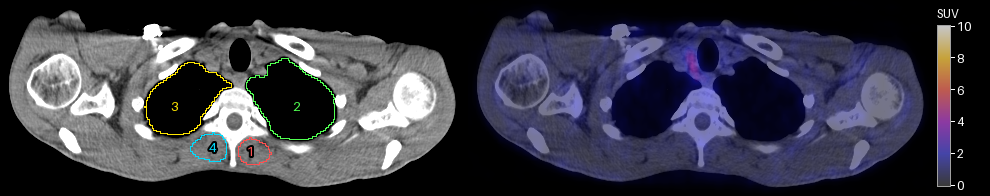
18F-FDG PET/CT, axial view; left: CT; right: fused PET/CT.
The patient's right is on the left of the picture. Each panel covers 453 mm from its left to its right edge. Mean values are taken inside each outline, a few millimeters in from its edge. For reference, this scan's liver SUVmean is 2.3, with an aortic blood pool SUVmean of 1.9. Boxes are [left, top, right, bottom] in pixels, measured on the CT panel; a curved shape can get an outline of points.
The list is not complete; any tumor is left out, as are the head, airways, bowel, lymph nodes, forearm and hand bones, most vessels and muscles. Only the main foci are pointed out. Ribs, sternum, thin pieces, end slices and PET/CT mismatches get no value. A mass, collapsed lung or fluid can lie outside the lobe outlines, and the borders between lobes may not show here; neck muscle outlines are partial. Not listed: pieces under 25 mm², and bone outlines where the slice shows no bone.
Thoracic level.
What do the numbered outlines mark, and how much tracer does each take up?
1: left deep back muscles, SUVmean 0.7
2: left upper lobe, SUVmean 0.5, well below the liver
3: right upper lobe, SUVmean 0.6, well below the liver
4: right deep back muscles, SUVmean 0.7
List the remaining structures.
Left thyroid lobe: [250, 41, 257, 53]
Right thyroid lobe: [223, 41, 230, 54]
Left clavicle: [274, 34, 315, 60]; SUVmean 0.9
Right clavicle: [155, 38, 195, 63]; SUVmean 1.2
Left humerus: [392, 72, 436, 120]; SUVmean 0.5
Right humerus: [27, 53, 80, 109]; SUVmean 0.7
Left scapula: [358, 101, 410, 131] and [382, 139, 400, 168]; SUVmean 0.9
Right scapula: [69, 84, 113, 116] and [59, 128, 80, 152]; SUVmean 1.0
Vertebrae (parts of two levels): [218, 88, 252, 107] and outline 223,108 248,112 249,121 266,132 265,136 246,134 236,143 234,165 230,165 232,151 226,137 220,131 203,128 206,123 216,120; SUVmean 1.5
Right ribs: [160, 65, 177, 79] and [133, 98, 143, 110] and [205, 103, 218, 117] and [135, 125, 154, 139]
Left ribs: [300, 63, 320, 76] and [335, 95, 345, 107] and [251, 107, 265, 125] and [329, 122, 343, 136] and [286, 146, 306, 151]
There is a focus of increased uptake in the chest, near the midline (peak SUV 3.9 in this picture), at [220, 55, 228, 71].